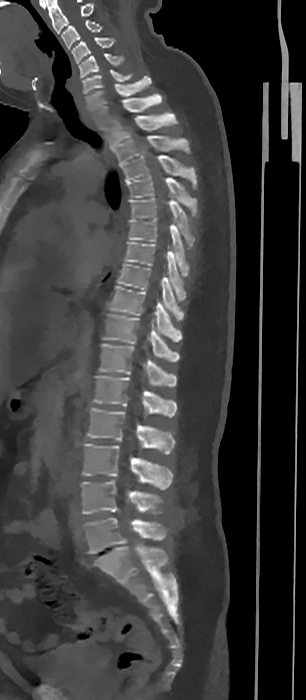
Sagittal CT following the curve of the spine, bone window.
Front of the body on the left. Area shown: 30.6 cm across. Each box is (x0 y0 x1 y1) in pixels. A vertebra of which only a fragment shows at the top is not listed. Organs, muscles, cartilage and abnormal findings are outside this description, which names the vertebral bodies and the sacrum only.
C2 at (45 0 68 29) (only partly shown). C3 at (63 24 77 41). C4 at (73 41 88 56). C5: (79 57 97 71). C6 at (84 73 101 87). C7: (87 90 104 107). T1: (95 107 111 123). T2 at (107 123 126 143). T3: (115 138 137 161). T4: (123 156 148 177). T5: (129 178 153 195). T6 at (132 198 155 215). T7: (131 220 156 239). T8 at (126 240 155 262). The T9 vertebra is at (120 264 150 287). T10: (111 286 145 312). T11: (107 312 137 341). T12: (101 343 131 371). The L1 vertebra is at (96 374 126 401). L2: (89 408 123 437). L3 at (84 444 119 473). L4: (82 480 116 511). L5: (85 516 121 551). The sacrum and coccyx are at (93 544 182 685).